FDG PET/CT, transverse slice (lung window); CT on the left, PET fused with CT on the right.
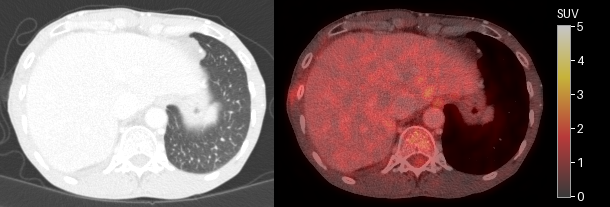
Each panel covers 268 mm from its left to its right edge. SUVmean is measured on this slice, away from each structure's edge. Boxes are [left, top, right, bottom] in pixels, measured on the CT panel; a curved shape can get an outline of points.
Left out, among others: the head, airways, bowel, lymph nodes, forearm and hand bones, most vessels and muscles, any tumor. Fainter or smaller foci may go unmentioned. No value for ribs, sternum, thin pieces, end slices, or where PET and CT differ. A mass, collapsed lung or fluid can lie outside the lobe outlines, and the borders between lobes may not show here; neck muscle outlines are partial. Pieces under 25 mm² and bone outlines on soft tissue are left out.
Lower chest and upper abdomen.
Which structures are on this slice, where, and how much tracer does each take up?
The liver is at [26, 33, 199, 170], SUVmean 1.4. The left lower lobe is at [163, 64, 250, 173], SUVmean 0.4, well below the liver. Left upper lobe, [191, 33, 247, 79], SUVmean 0.2, well below the liver. Stomach: [185, 96, 201, 118] and [200, 113, 207, 116]. Aorta [145, 108, 167, 127]: SUVmean 1.3, similar to the liver. Inferior vena cava [112, 91, 138, 118]: SUVmean 1.2, similar to the liver. The left deep back muscles are at [143, 173, 199, 195], SUVmean 0.6. The right deep back muscles are at [85, 174, 134, 193], SUVmean 0.7. Vertebra, [117, 127, 161, 175], SUVmean 1.8. The right ribs are at [51, 24, 68, 35] and [23, 53, 33, 67] and [20, 85, 25, 98] and [22, 116, 27, 132] and [35, 151, 47, 169] and [104, 156, 119, 172] and [65, 177, 76, 183]. The left ribs are at [205, 25, 222, 38] and [239, 53, 250, 66] and [249, 82, 255, 95] and [251, 110, 255, 124] and [236, 140, 247, 159] and [159, 154, 173, 169] and [205, 171, 218, 180].